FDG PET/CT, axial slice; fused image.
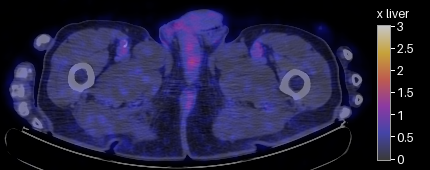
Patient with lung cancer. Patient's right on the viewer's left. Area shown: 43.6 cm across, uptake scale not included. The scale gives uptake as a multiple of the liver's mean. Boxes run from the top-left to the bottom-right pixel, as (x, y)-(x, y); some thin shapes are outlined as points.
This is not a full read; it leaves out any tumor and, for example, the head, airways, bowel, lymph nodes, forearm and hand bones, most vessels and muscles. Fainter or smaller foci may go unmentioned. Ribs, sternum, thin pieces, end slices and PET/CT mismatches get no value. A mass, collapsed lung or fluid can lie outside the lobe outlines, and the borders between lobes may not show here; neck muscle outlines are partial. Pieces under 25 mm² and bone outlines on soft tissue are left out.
Upper thighs.
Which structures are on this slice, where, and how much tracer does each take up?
On this slice:
- Left gluteus maximus: (214, 106)-(292, 139); about 0.3 x liver
- Right gluteus maximus: (75, 103)-(150, 137); about 0.3 x liver
- Left femur: (279, 69)-(310, 99); about 0.2 x liver
- Right femur: (68, 62)-(94, 92); about 0.3 x liver